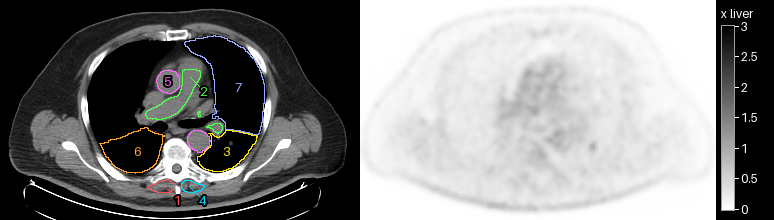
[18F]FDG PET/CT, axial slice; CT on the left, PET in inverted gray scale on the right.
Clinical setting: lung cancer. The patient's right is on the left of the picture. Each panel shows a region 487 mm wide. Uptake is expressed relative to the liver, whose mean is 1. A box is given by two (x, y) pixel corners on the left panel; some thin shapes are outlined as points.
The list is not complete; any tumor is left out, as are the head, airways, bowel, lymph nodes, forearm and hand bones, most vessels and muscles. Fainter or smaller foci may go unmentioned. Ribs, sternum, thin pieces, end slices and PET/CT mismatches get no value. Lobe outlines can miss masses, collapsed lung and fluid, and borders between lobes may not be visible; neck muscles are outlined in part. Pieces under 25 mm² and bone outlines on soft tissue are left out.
Chest.
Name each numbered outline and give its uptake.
1: right deep back muscles, mean uptake 0.5 times the liver's
2: pulmonary artery, mean uptake 0.8 times the liver's
3: left lower lobe, mean uptake 0.4 times the liver's
4: left deep back muscles, mean uptake 0.4 times the liver's
5: aorta, mean uptake 0.8 times the liver's
6: right lower lobe, mean uptake 0.4 times the liver's
7: left upper lobe, mean uptake 0.3 times the liver's
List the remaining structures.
Right upper lobe: (88, 41)-(173, 142); mean uptake 0.2 times the liver's
Right ventricular outflow tract at its junction with the pulmonary artery: (181, 58)-(201, 70)
Left scapula: outline (283, 139) (288, 139) (290, 141) (288, 146) (278, 149) (266, 163) (251, 172) (244, 180) (248, 172) (259, 167) (272, 155) (279, 142)
Right scapula: outline (66, 141) (73, 143) (84, 161) (93, 168) (100, 170) (107, 180) (96, 170) (89, 167) (74, 150) (66, 149) (62, 145)
Sternum: (165, 30)-(188, 40)
Vertebrae (parts of two levels): (150, 139)-(203, 182) and (176, 186)-(179, 193)
Right ribs: (88, 52)-(105, 74) and (82, 98)-(88, 126) and outline (98, 156) (128, 180) (117, 179) (112, 176) (101, 165) and (156, 160)-(163, 170)
Left ribs: (248, 47)-(265, 73) and (263, 101)-(270, 130) and outline (189, 159) (201, 170) (214, 174) (244, 166) (235, 176) (210, 181) (189, 167)